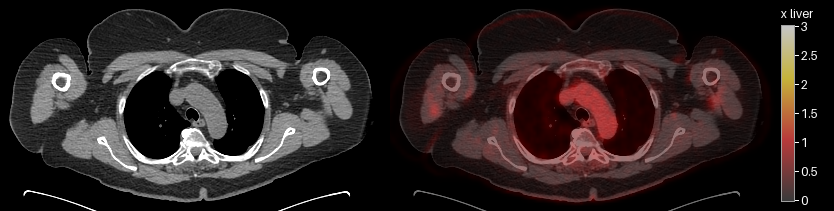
[18F]FDG PET/CT, axial slice; left: CT; right: fused PET/CT.
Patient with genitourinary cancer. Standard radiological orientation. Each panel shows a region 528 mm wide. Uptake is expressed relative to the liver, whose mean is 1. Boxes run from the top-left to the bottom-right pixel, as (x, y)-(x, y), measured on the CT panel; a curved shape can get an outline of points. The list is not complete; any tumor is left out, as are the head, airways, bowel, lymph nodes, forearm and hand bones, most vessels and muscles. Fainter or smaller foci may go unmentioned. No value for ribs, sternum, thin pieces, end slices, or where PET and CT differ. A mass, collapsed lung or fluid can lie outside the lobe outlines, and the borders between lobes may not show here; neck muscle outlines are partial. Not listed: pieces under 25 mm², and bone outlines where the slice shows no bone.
Thoracic level.
Lower lobe of the left lung: (217, 149)-(244, 154). Upper lobe of the left lung (213, 72)-(262, 149): about 0.3 x liver. Upper lobe of the right lung, (125, 75)-(188, 157), about 0.3 x liver. Aorta (187, 85)-(225, 135): about 1.0 x liver. Left paraspinal muscles, (200, 161)-(221, 172), about 0.5 x liver. The right paraspinal muscles are at (170, 161)-(193, 174), about 0.4 x liver. Left humerus (312, 67)-(329, 85): about 0.3 x liver. Right humerus (52, 72)-(70, 90): about 0.3 x liver. Left scapula: outline (289, 127) (294, 129) (293, 133) (287, 135) (283, 139) (281, 145) (273, 153) (261, 160) (256, 161) (255, 160) (257, 158) (269, 154) (280, 144) (285, 131). Right scapula: outline (102, 136) (105, 138) (116, 158) (122, 163) (134, 166) (136, 168) (128, 168) (116, 160) (112, 156) (109, 149) (105, 145) (98, 142) (98, 138). Sternum at (173, 59)-(214, 74). Vertebrae (parts of two levels), (184, 130)-(206, 145) and (173, 148)-(193, 164) and (200, 149)-(217, 163), about 0.5 x liver. Right ribs at (137, 66)-(156, 80) and (120, 97)-(124, 113) and outline (124, 137) (148, 161) (158, 161) (171, 156) (180, 148) (182, 142) (184, 149) (172, 161) (147, 163) (136, 158) (129, 150). The left ribs are at (234, 65)-(248, 74) and (260, 89)-(267, 107) and outline (261, 138) (256, 152) (244, 160) (218, 159) (206, 147) (208, 144) (212, 150) (223, 155) (242, 156).